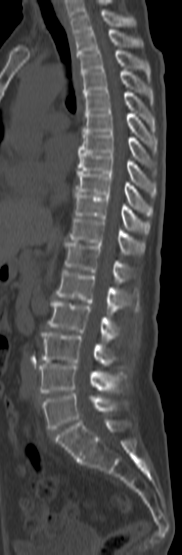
CT, side view through the middle of the spine, bone window.
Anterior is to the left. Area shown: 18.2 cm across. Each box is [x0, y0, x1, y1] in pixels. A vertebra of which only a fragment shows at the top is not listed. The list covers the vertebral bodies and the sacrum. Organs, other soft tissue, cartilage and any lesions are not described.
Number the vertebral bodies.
The vertebral bodies shown are:
C7: [67, 0, 83, 13] (cut by the top edge)
T1: [71, 15, 89, 32]
T2: [75, 33, 96, 50]
T3: [80, 54, 102, 70]
T4: [83, 72, 106, 89]
T5: [86, 93, 110, 110]
T6: [86, 114, 113, 131]
T7: [83, 135, 113, 152]
T8: [80, 153, 113, 173]
T9: [80, 174, 110, 194]
T10: [77, 195, 108, 215]
T11: [72, 219, 103, 242]
T12: [67, 243, 99, 269]
L1: [59, 273, 94, 299]
L2: [50, 303, 88, 329]
L3: [44, 333, 80, 359]
L4: [41, 363, 74, 392]
L5: [44, 395, 77, 428]
Sacrum and coccyx: [55, 420, 168, 542]